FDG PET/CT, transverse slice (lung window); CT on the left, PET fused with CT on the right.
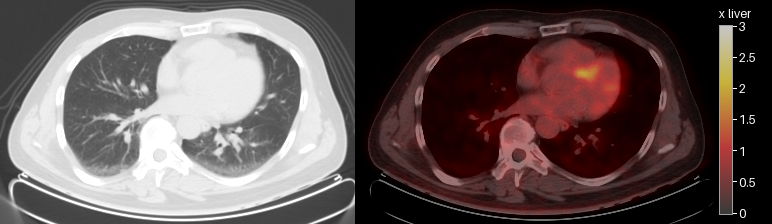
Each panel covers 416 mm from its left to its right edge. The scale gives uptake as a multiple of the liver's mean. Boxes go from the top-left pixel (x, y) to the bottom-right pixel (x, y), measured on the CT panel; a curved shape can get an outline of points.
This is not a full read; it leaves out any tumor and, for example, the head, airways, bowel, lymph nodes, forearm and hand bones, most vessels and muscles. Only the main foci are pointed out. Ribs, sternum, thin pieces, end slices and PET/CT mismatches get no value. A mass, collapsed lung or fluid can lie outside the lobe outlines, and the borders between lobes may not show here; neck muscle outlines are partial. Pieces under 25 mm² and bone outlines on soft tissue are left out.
The slice passes through the chest.
| Structure | Location | Uptake |
|---|---|---|
| lower lobe of the left lung | (182, 120) to (288, 177) | about 0.3 x liver |
| lower lobe of the right lung | (63, 99) to (157, 177) | about 0.3 x liver |
| middle lobe of the right lung | (64, 41) to (168, 107) | about 0.2 x liver |
| upper lobe of the left lung | (237, 32) to (300, 128) | about 0.2 x liver |
| upper lobe of the right lung | (110, 35) to (174, 49) | - |
| heart muscle | outline (241, 57) (251, 58) (259, 64) (262, 87) (258, 98) (249, 109) (232, 115) (227, 108) (241, 103) (251, 92) (252, 72) (241, 66) (220, 77) (212, 69) | about 1.2 x liver |
| left atrium | (165, 89) to (226, 117) | about 0.7 x liver |
| right atrium | (156, 52) to (180, 88) | about 0.7 x liver |
| left ventricle | (204, 67) to (252, 107) | about 0.8 x liver |
| right ventricle | (186, 39) to (236, 67) | about 0.7 x liver |
| aorta | (177, 115) to (200, 139) and (183, 64) to (203, 89) | about 0.7 x liver |
| left paraspinal muscles | (163, 171) to (207, 192) | about 0.3 x liver |
| right paraspinal muscles | (126, 171) to (154, 195) | about 0.3 x liver |
| left scapula | (301, 145) to (313, 151) | - |
| sternum | (180, 23) to (209, 35) | - |
| vertebrae (parts of two levels) | (156, 119) to (173, 139) and outline (150, 123) (146, 129) (147, 135) (152, 139) (167, 140) (172, 155) (187, 169) (186, 174) (165, 165) (160, 169) (149, 168) (141, 178) (134, 175) (146, 158) (141, 136) and (156, 170) to (163, 185) | - |
| right ribs | (104, 29) to (125, 41) and (67, 56) to (79, 71) and (56, 87) to (63, 105) and (57, 125) to (66, 148) and (138, 150) to (144, 165) and (75, 170) to (103, 184) | - |
| left ribs | (291, 49) to (302, 67) and (300, 91) to (306, 110) and (279, 131) to (294, 157) and (173, 143) to (195, 168) and outline (198, 170) (224, 179) (237, 179) (252, 174) (256, 176) (239, 185) (228, 185) (218, 182) | - |